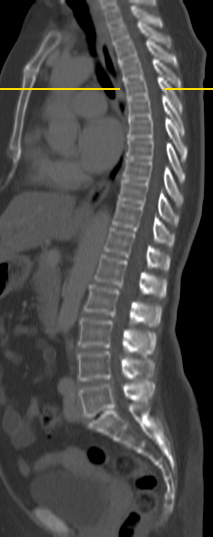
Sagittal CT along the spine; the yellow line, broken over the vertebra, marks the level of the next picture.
The slice is at T5.
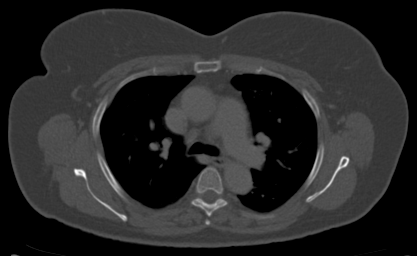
Axial CT, bone window.
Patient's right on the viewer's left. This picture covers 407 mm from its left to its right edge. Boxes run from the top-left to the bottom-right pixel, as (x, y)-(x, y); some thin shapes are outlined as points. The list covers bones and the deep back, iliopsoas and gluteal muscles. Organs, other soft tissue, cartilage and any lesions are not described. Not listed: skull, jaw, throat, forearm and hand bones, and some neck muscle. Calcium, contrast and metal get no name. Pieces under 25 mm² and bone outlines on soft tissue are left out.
| Structure | Location |
|---|---|
| T5 vertebra | (195, 167)-(222, 194) and (191, 199)-(227, 215) |
| left 3rd rib | (257, 66)-(284, 79) |
| left 4th rib | (304, 90)-(320, 118) |
| left 5th rib | (305, 145)-(323, 189) |
| right 3rd rib | (116, 68)-(155, 90) |
| right 4th rib | (93, 99)-(106, 136) |
| right 5th rib | (99, 154)-(124, 198) |
| sternum | (194, 61)-(220, 72) |
| left scapula | (306, 156)-(349, 201) |
| right scapula | (74, 168)-(126, 220) |
| left deep back muscles | (213, 208)-(244, 227) |
| right deep back muscles | (176, 208)-(203, 226) |